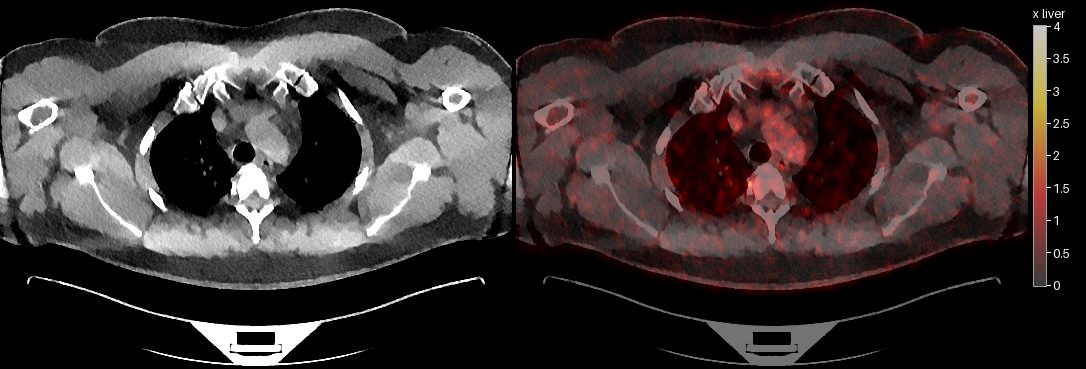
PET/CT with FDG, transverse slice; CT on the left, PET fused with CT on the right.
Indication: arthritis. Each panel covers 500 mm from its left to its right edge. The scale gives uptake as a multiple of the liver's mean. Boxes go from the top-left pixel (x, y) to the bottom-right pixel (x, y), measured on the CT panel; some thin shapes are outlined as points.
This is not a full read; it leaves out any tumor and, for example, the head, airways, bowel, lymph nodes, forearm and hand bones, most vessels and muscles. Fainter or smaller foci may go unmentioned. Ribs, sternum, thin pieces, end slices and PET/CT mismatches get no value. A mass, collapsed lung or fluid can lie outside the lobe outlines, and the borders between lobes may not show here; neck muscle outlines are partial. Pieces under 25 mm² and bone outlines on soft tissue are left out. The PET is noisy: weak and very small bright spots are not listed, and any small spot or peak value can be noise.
Thoracic level.
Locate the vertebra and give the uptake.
At (238, 168) to (269, 199) and outline (236, 206) (241, 206) (249, 213) (253, 211) (260, 213) (264, 208) (272, 206) (271, 212) (258, 223) (258, 241) (255, 244) (252, 241) (252, 225) (236, 210); about 0.6 x liver.
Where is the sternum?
At (220, 64) to (280, 87).
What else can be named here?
Right scapula: outline (86, 165) (91, 167) (95, 187) (103, 201) (116, 216) (139, 228) (139, 236) (104, 207) (91, 185) (83, 184) (77, 178) (75, 170); about 0.3 x liver
Aorta: (245, 116) to (289, 164); about 1.0 x liver
Right clavicle: (213, 81) to (226, 98)
Upper lobe of the right lung: (149, 105) to (235, 215); about 0.4 x liver
Left ribs: (280, 63) to (317, 96) and (338, 89) to (360, 122) and (354, 168) to (367, 192)
Right ribs: (174, 74) to (207, 113) and (140, 125) to (154, 153) and (231, 184) to (236, 193) and (149, 189) to (165, 210)
Left scapula: outline (418, 163) (430, 168) (426, 181) (418, 182) (403, 207) (387, 219) (374, 235) (368, 235) (368, 228) (379, 217) (389, 216) (404, 201); about 0.5 x liver
Left paraspinal muscles: (261, 215) to (294, 247); about 0.3 x liver
Left clavicle: (275, 82) to (287, 98)
Left humerus: (444, 85) to (470, 110); about 0.5 x liver
Right paraspinal muscles: (212, 214) to (250, 247); about 0.4 x liver
Right humerus: (17, 99) to (57, 130); about 0.5 x liver
Upper lobe of the left lung: (278, 88) to (361, 210); about 0.3 x liver